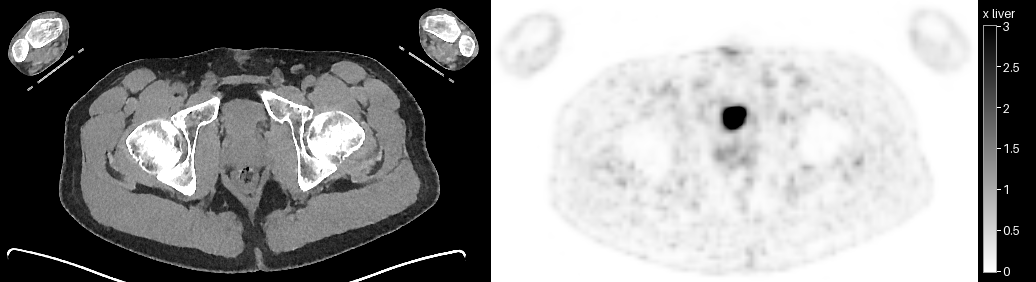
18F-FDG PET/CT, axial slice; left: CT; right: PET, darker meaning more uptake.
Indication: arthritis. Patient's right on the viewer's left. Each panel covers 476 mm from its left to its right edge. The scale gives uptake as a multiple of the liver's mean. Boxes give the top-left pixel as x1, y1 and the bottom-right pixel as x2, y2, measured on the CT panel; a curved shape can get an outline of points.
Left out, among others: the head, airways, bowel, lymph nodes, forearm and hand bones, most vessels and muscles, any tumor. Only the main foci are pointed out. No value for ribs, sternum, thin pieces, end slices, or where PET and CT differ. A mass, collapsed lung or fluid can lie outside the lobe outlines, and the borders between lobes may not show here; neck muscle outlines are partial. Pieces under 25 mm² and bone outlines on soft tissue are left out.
Pelvis.
[{"structure": "urinary bladder", "location": "x1=223 y1=100 x2=263 y2=133", "uptake": "peak above 3 times the liver's mean, the top of the scale"}, {"structure": "left femoral artery", "location": "x1=308 y1=76 x2=315 y2=85"}, {"structure": "right femoral artery", "location": "x1=173 y1=83 x2=179 y2=91"}, {"structure": "left femoral vein", "location": "x1=302 y1=78 x2=310 y2=89"}, {"structure": "right femoral vein", "location": "x1=179 y1=84 x2=187 y2=95"}, {"structure": "left gluteus maximus", "location": "x1=268 y1=167 x2=415 y2=249", "uptake": "mean uptake 0.2 times the liver's"}, {"structure": "right gluteus maximus", "location": "x1=86 y1=180 x2=239 y2=254", "uptake": "mean uptake 0.2 times the liver's"}, {"structure": "left gluteus medius", "location": "x1=365 y1=158 x2=392 y2=180"}, {"structure": "right gluteus medius", "location": "x1=82 y1=124 x2=118 y2=185", "uptake": "mean uptake 0.3 times the liver's"}, {"structure": "right gluteus minimus", "location": "outline 111,146 119,160 131,172 135,173 136,177 129,177 113,168 108,157 109,147"}, {"structure": "left iliopsoas", "location": "x1=311 y1=75 x2=349 y2=106", "uptake": "mean uptake 0.2 times the liver's"}, {"structure": "right iliopsoas", "location": "x1=140 y1=83 x2=175 y2=108", "uptake": "mean uptake 0.4 times the liver's"}, {"structure": "left acetabulum, superior pubic ramus and ischium", "location": "outline 257,88 271,89 311,111 303,125 303,142 307,149 336,166 336,170 313,188 301,190 292,129 288,122 270,118 255,96 254,89", "uptake": "mean uptake 0.4 times the liver's"}, {"structure": "right hip bone around the acetabulum", "location": "outline 218,92 223,92 223,101 217,118 197,132 193,154 196,187 190,196 186,196 157,179 157,171 176,165 188,151 183,132 171,119 178,112 210,99", "uptake": "mean uptake 0.4 times the liver's"}, {"structure": "left femur", "location": "x1=307 y1=111 x2=366 y2=164", "uptake": "mean uptake 0.1 times the liver's"}, {"structure": "right femur", "location": "x1=125 y1=119 x2=180 y2=174", "uptake": "mean uptake 0.1 times the liver's"}]